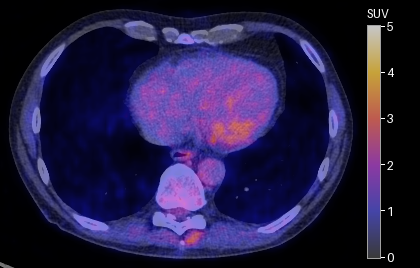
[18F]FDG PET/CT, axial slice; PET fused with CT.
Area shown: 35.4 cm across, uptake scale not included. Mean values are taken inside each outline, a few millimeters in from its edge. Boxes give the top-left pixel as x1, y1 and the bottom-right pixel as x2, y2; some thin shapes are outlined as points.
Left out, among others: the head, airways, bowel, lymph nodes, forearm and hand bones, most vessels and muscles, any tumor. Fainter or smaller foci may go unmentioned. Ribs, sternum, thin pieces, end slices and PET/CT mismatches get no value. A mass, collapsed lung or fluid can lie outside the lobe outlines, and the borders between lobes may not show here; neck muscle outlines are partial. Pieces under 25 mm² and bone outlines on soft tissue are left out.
The slice passes through the chest.
Anatomy and uptake:
- Left lower lobe: x1=215 y1=97 x2=328 y2=222; SUVmean 0.5
- Right lower lobe: x1=41 y1=92 x2=171 y2=219; SUVmean 0.5
- Right middle lobe: x1=41 y1=28 x2=155 y2=105; SUVmean 0.3
- Left upper lobe: x1=278 y1=34 x2=325 y2=105; SUVmean 0.3
- Myocardium: outline 255,65 266,66 274,72 280,83 280,104 268,130 257,141 240,148 221,147 202,130 199,106 225,78; SUVmean 1.7
- Right atrium: x1=132 y1=72 x2=195 y2=141; SUVmean 1.5
- Left ventricle: x1=209 y1=72 x2=274 y2=136; SUVmean 1.9
- Right ventricle: x1=162 y1=52 x2=257 y2=110; SUVmean 1.4
- Aorta: x1=198 y1=158 x2=224 y2=185; SUVmean 1.6
- Inferior vena cava: x1=142 y1=129 x2=180 y2=144
- Left deep back muscles: x1=185 y1=228 x2=251 y2=248; SUVmean 1.4
- Right deep back muscles: x1=118 y1=223 x2=175 y2=245; SUVmean 1.3
- Sternum: x1=173 y1=32 x2=194 y2=43
- Vertebrae (parts of two levels): x1=156 y1=165 x2=204 y2=210 and x1=153 y1=212 x2=163 y2=218 and x1=193 y1=215 x2=201 y2=219 and x1=153 y1=217 x2=204 y2=234; SUVmean 1.7
- Right ribs: x1=42 y1=45 x2=64 y2=74 and x1=33 y1=106 x2=40 y2=131 and x1=38 y1=157 x2=47 y2=182 and x1=73 y1=214 x2=106 y2=228
- Left ribs: x1=299 y1=38 x2=323 y2=70 and x1=329 y1=109 x2=337 y2=134 and x1=319 y1=157 x2=328 y2=179 and outline 298,205 300,208 297,213 285,224 272,231 259,230 259,228 271,225